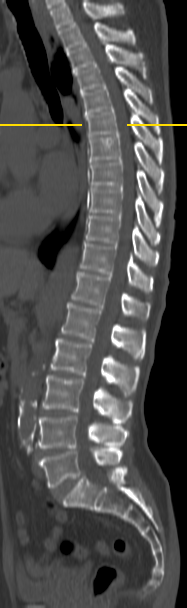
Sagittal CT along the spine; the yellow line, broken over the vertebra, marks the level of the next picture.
The slice is at T6.
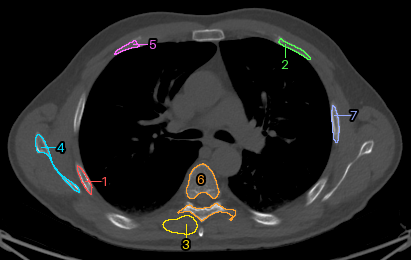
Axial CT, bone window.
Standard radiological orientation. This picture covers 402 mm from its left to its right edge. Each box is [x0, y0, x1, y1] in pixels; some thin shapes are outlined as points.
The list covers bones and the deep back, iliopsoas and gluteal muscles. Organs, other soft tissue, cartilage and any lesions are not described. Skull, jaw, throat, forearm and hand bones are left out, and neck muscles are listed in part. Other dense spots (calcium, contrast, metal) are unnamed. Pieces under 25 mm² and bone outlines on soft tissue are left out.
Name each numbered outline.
1: right 5th rib
2: left 3rd rib
3: right deep back muscles
4: right scapula
5: right 3rd rib
6: T6 vertebra
7: left 4th rib
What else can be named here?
Part of T5: [198, 228, 202, 236]
Left 5th rib: [306, 179, 325, 205]
Left 6th rib: [250, 211, 277, 224]
Right 4th rib: [74, 97, 83, 132]
Right 6th rib: [108, 214, 139, 229]
Sternum: [192, 28, 223, 40]
Left scapula: outline 370,140 372,141 371,151 359,156 350,165 333,192 323,199 341,179 347,166 356,157 363,143
Left deep back muscles: [206, 216, 245, 235]